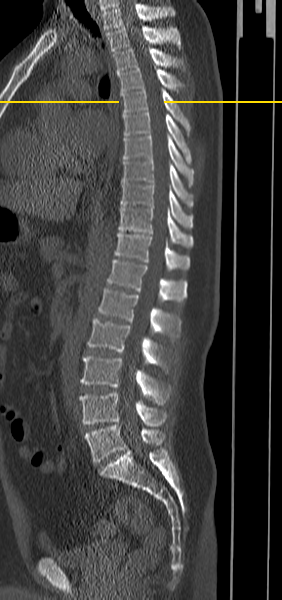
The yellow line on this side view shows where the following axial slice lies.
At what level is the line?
The line runs through the body of T5.
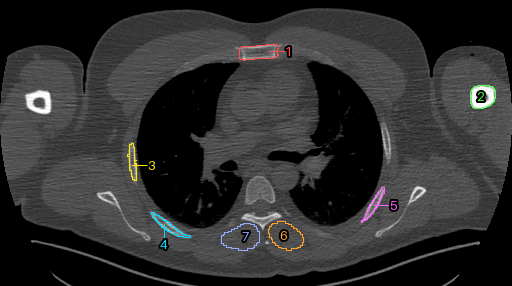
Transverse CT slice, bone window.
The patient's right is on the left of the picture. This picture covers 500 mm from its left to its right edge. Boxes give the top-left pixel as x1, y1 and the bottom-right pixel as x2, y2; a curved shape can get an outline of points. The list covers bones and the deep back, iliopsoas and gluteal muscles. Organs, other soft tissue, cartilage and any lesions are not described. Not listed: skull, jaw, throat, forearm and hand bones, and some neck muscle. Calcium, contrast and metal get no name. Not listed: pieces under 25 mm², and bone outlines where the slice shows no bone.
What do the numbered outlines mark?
1: sternum
2: left humerus
3: right 4th rib
4: right 5th rib
5: left 5th rib
6: left deep back muscles
7: right deep back muscles
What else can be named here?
T5 vertebra: x1=244 y1=175 x2=274 y2=203 and x1=241 y1=212 x2=280 y2=228
Left 4th rib: x1=381 y1=123 x2=390 y2=162
Left 6th rib: x1=307 y1=228 x2=328 y2=236
Right humerus: x1=24 y1=89 x2=52 y2=114
Left scapula: outline 418,185 422,186 425,192 406,208 401,218 393,226 377,236 378,230 398,219 413,188
Right scapula: outline 102,191 110,191 114,195 128,222 134,228 145,232 149,239 145,239 132,230 115,206 98,197 97,194